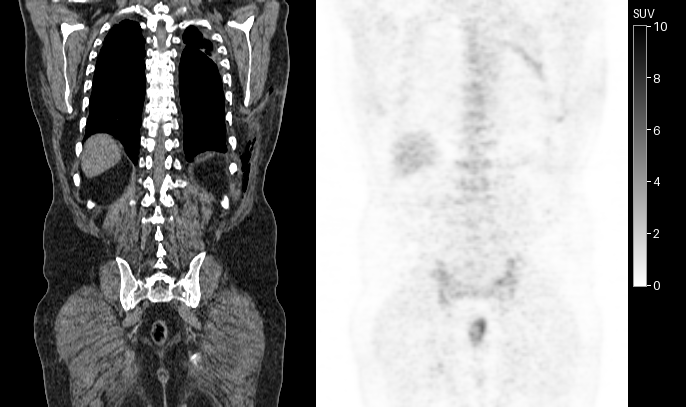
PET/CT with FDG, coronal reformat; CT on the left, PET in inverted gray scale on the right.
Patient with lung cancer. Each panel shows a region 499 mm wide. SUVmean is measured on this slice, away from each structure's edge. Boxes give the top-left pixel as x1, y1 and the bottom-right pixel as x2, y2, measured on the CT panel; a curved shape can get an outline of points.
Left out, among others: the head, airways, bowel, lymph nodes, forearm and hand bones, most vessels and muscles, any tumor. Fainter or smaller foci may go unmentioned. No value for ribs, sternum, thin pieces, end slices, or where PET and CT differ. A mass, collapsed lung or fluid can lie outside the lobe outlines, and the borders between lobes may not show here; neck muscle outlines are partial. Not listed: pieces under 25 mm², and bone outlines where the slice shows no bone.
The plane lies in the back part of the trunk.
| Structure | Location | Uptake |
|---|---|---|
| liver | x1=80 y1=135 x2=119 y2=175 | SUVmean 2.0 |
| left lower lobe | x1=179 y1=49 x2=225 y2=160 | SUVmean 0.5 |
| right lower lobe | x1=85 y1=68 x2=144 y2=162 | SUVmean 0.4 |
| left upper lobe | x1=183 y1=28 x2=210 y2=48 | - |
| right upper lobe | x1=93 y1=21 x2=144 y2=82 | SUVmean 0.4 |
| left deep back muscles | x1=165 y1=193 x2=204 y2=263 and x1=166 y1=0 x2=185 y2=12 | SUVmean 0.9 |
| right deep back muscles | x1=116 y1=210 x2=154 y2=273 and x1=135 y1=0 x2=154 y2=8 | SUVmean 0.8 |
| left gluteus maximus | x1=191 y1=287 x2=262 y2=406 | SUVmean 0.6 |
| right gluteus maximus | x1=57 y1=285 x2=135 y2=406 | SUVmean 0.6 |
| left gluteus medius | x1=200 y1=255 x2=224 y2=293 | SUVmean 0.8 |
| right gluteus medius | x1=100 y1=259 x2=119 y2=293 | SUVmean 0.8 |
| left ilium | x1=183 y1=253 x2=203 y2=307 | SUVmean 2.3 |
| left ischium | x1=192 y1=354 x2=195 y2=357 | - |
| right ilium | x1=116 y1=257 x2=137 y2=308 | SUVmean 2.4 |
| sacrum | x1=131 y1=272 x2=189 y2=307 | SUVmean 1.8 |
| right clavicle | x1=68 y1=0 x2=84 y2=1 | - |
| left scapula | outline 249,15 252,15 252,22 248,30 250,61 248,102 245,104 249,49 244,32 238,27 232,27 229,23 244,23 | SUVmean 0.8 |
| right scapula | outline 64,21 65,21 66,23 70,23 71,24 81,24 82,26 82,27 80,27 79,29 75,29 74,31 72,31 71,33 70,33 69,35 67,36 67,37 64,41 64,46 63,47 63,50 64,51 64,57 65,58 65,78 67,81 67,85 68,86 68,95 67,96 67,102 68,104 70,105 70,108 71,109 70,112 68,112 68,109 66,106 66,101 65,100 65,88 66,87 66,83 65,82 65,75 64,74 64,58 63,57 63,36 62,35 62,30 61,29 61,24 63,23 and x1=52 y1=0 x2=62 y2=1 | SUVmean 1.0 |
| vertebrae (parts of 17 levels) | x1=155 y1=2 x2=167 y2=12 and x1=136 y1=6 x2=171 y2=23 and x1=179 y1=8 x2=184 y2=12 and x1=147 y1=23 x2=156 y2=31 and x1=166 y1=24 x2=177 y2=31 and x1=166 y1=34 x2=170 y2=46 and x1=153 y1=36 x2=156 y2=46 and x1=150 y1=51 x2=170 y2=65 and x1=149 y1=66 x2=168 y2=78 and x1=149 y1=79 x2=170 y2=93 and x1=149 y1=94 x2=170 y2=106 and x1=148 y1=109 x2=170 y2=121 and x1=149 y1=122 x2=156 y2=136 and x1=164 y1=124 x2=170 y2=134 and x1=147 y1=139 x2=154 y2=149 and x1=165 y1=141 x2=170 y2=149 and x1=146 y1=156 x2=151 y2=168 and x1=165 y1=156 x2=170 y2=168 and x1=159 y1=174 x2=174 y2=205 and x1=143 y1=176 x2=154 y2=203 and x1=141 y1=193 x2=147 y2=205 and x1=168 y1=195 x2=172 y2=205 and x1=152 y1=206 x2=162 y2=222 and x1=155 y1=227 x2=161 y2=241 and x1=157 y1=244 x2=164 y2=256 and x1=155 y1=259 x2=165 y2=267 | SUVmean 1.9 |
| right ribs | x1=122 y1=8 x2=135 y2=12 and x1=100 y1=23 x2=109 y2=33 and x1=141 y1=23 x2=145 y2=27 and x1=147 y1=38 x2=150 y2=42 and x1=94 y1=39 x2=100 y2=46 and x1=147 y1=49 x2=151 y2=57 and x1=90 y1=51 x2=95 y2=59 and x1=146 y1=60 x2=149 y2=68 and x1=86 y1=66 x2=93 y2=74 and x1=146 y1=73 x2=148 y2=82 and x1=84 y1=81 x2=91 y2=93 and x1=147 y1=90 x2=148 y2=95 and x1=82 y1=98 x2=88 y2=112 and x1=146 y1=105 x2=148 y2=112 and x1=80 y1=118 x2=85 y2=132 and x1=143 y1=118 x2=148 y2=127 and x1=141 y1=137 x2=145 y2=147 and x1=76 y1=143 x2=81 y2=155 and x1=140 y1=158 x2=143 y2=166 and x1=74 y1=173 x2=79 y2=185 and x1=88 y1=199 x2=93 y2=205 | - |
| left ribs | x1=179 y1=21 x2=209 y2=29 and x1=212 y1=34 x2=221 y2=42 and x1=172 y1=36 x2=178 y2=42 and x1=218 y1=47 x2=225 y2=53 and x1=171 y1=49 x2=175 y2=57 and x1=220 y1=60 x2=228 y2=68 and x1=170 y1=62 x2=173 y2=70 and x1=170 y1=75 x2=172 y2=82 and x1=223 y1=75 x2=229 y2=85 and x1=171 y1=90 x2=173 y2=97 and x1=225 y1=92 x2=231 y2=100 and x1=171 y1=103 x2=176 y2=113 and x1=226 y1=113 x2=229 y2=125 and x1=172 y1=118 x2=177 y2=128 and x1=229 y1=137 x2=234 y2=147 and x1=172 y1=139 x2=178 y2=147 and x1=173 y1=159 x2=179 y2=168 and x1=229 y1=163 x2=235 y2=173 and x1=220 y1=195 x2=227 y2=207 | - |
Further areas of uptake in the abdomen or pelvis: x1=160 y1=321 x2=168 y2=333; peak SUV 5.8 in this picture.